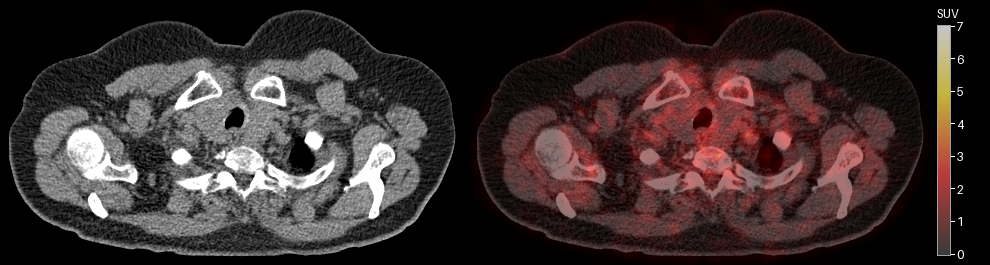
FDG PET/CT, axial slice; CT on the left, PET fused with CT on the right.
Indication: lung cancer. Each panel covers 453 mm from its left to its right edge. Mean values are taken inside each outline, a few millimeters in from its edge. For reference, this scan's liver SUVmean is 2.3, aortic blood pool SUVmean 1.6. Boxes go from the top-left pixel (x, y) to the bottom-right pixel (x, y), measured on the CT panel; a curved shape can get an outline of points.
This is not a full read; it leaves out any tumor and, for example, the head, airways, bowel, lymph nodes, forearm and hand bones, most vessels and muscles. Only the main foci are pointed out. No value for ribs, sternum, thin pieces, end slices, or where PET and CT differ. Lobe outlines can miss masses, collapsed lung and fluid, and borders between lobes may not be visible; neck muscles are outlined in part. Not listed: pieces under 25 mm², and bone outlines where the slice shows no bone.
The slice passes through the thoracic inlet.
Left upper lobe: (291, 140) to (310, 170). Right thyroid lobe: (214, 105) to (227, 140). The left deep back muscles are at (250, 192) to (283, 222), SUVmean 0.7. Right deep back muscles (202, 191) to (237, 219): SUVmean 0.8. The left clavicle is at (251, 75) to (285, 105), SUVmean 1.7. Right clavicle, (174, 72) to (221, 110), SUVmean 1.4. The right humerus is at (67, 128) to (106, 171), SUVmean 0.6. Left scapula outline (378, 143) (387, 144) (394, 158) (379, 173) (383, 194) (377, 215) (370, 217) (373, 202) (370, 187) (361, 183) (353, 189) (341, 191) (340, 186) (351, 184) (350, 179) (364, 166): SUVmean 1.3. Right scapula, (82, 152) to (136, 182) and (88, 193) to (106, 217), SUVmean 1.1. The vertebrae (parts of two levels) are at (225, 146) to (263, 170) and (244, 171) to (284, 194) and (202, 172) to (235, 193), SUVmean 1.7. Right ribs at (174, 151) to (191, 164) and (215, 152) to (224, 158) and (181, 172) to (213, 188). Left ribs: (305, 131) to (320, 151) and outline (328, 162) (331, 162) (331, 171) (302, 187) (283, 182) (267, 168) (275, 168) (293, 177) (309, 176).